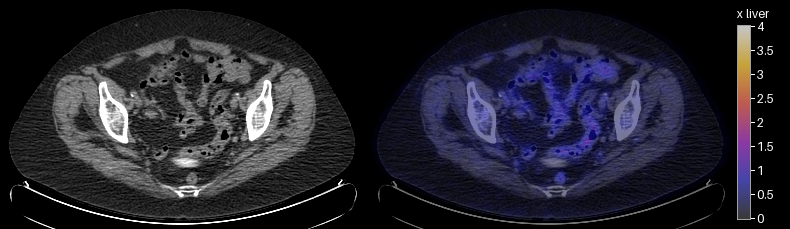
[18F]FDG PET/CT, transverse slice; left: CT; right: fused PET/CT.
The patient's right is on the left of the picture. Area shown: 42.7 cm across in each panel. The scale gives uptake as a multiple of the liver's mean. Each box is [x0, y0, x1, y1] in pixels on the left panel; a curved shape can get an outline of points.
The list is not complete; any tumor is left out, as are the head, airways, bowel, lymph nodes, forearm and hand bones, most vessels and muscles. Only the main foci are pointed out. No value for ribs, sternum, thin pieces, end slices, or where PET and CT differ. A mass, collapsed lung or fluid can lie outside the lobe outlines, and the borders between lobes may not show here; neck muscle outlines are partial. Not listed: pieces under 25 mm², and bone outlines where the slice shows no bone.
Pelvis.
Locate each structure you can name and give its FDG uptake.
| Structure | Location | Uptake |
|---|---|---|
| left external iliac artery | [235, 93, 239, 98] | - |
| right external iliac artery | [130, 91, 136, 97] | - |
| left external iliac vein | [230, 97, 237, 108] | - |
| right external iliac vein | [134, 97, 141, 107] | - |
| left gluteus maximus | outline 306,131 305,146 295,155 238,186 228,189 215,187 226,172 266,148 | mean uptake 0.2 times the liver's |
| right gluteus maximus | outline 67,138 92,144 135,166 161,186 165,193 152,195 103,174 74,156 68,147 | mean uptake 0.3 times the liver's |
| left gluteus medius | [269, 77, 312, 141] | mean uptake 0.3 times the liver's |
| right gluteus medius | [54, 86, 88, 138] | mean uptake 0.3 times the liver's |
| left gluteus minimus | [267, 78, 289, 133] | mean uptake 0.3 times the liver's |
| right gluteus minimus | [82, 82, 105, 133] | mean uptake 0.3 times the liver's |
| left iliopsoas | outline 271,68 274,75 264,81 258,96 243,109 239,103 240,98 | mean uptake 0.3 times the liver's |
| right iliopsoas | outline 96,75 113,81 124,90 131,99 131,105 128,108 122,106 | mean uptake 0.3 times the liver's |
| left ilium | [246, 81, 272, 139] | mean uptake 0.4 times the liver's |
| right ilium and acetabulum | [99, 82, 127, 142] | mean uptake 0.5 times the liver's |
| sacrum | outline 208,184 196,195 192,192 184,192 181,196 173,190 163,186 171,188 193,186 200,189 | - |